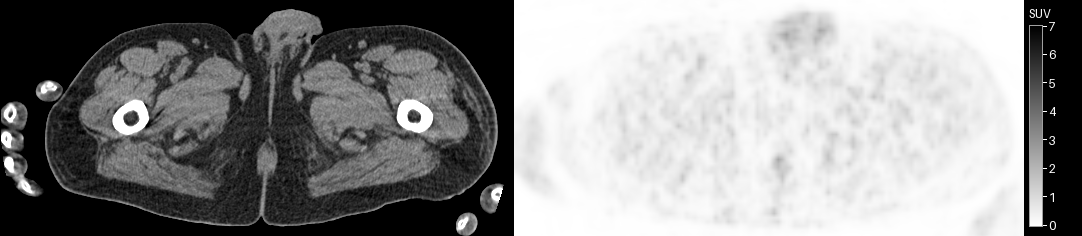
FDG PET/CT, transverse slice; CT on the left, PET in inverted gray scale on the right.
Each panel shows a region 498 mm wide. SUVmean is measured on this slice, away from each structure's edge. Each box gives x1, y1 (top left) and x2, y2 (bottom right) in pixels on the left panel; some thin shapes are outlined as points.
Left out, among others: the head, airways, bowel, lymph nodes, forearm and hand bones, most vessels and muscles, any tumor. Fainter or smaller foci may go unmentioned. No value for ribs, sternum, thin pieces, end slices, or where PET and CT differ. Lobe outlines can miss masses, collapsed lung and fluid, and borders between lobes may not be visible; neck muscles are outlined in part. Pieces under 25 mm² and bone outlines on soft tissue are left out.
Upper thighs.
[{"structure": "left gluteus maximus", "location": "x1=312 y1=141 x2=433 y2=194", "uptake": "SUVmean 0.5"}, {"structure": "right gluteus maximus", "location": "x1=103 y1=145 x2=200 y2=189", "uptake": "SUVmean 0.6"}, {"structure": "left femur", "location": "x1=397 y1=99 x2=432 y2=132", "uptake": "SUVmean 0.5"}, {"structure": "right femur", "location": "x1=112 y1=99 x2=148 y2=134", "uptake": "SUVmean 0.6"}]